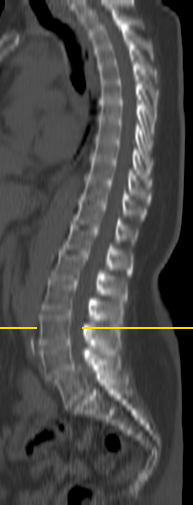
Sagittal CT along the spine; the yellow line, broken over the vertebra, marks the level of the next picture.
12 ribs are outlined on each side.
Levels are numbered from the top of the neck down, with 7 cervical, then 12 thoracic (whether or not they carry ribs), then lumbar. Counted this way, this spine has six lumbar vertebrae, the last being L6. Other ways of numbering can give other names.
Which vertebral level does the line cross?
The slice is at L4.
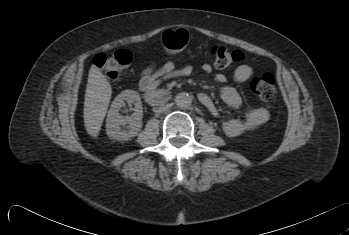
Transverse CT slice, soft-tissue window.
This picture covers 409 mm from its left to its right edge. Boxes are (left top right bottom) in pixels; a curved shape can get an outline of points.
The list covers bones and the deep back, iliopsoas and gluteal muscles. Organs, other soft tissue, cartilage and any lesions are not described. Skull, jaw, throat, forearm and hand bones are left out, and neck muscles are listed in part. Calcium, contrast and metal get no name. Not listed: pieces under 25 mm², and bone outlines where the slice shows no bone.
Anatomy:
Part of L3: (180 151 187 157) and (169 152 175 159)
L4 vertebra: outline 174,112 189,116 193,126 192,136 197,143 217,150 202,150 193,155 183,150 179,156 180,176 178,156 174,151 169,153 168,158 153,150 141,151 161,143 165,118
Left deep back muscles: (184 155 235 190)
Right deep back muscles: (123 155 175 189)
Left psoas: (197 119 222 145)
Right psoas: (137 118 158 145)